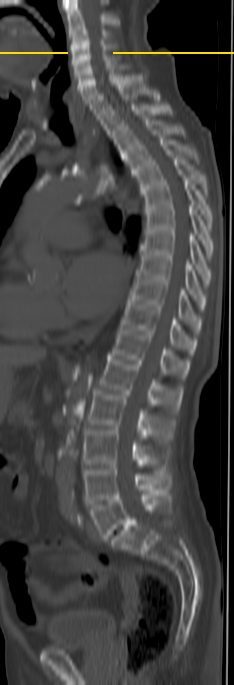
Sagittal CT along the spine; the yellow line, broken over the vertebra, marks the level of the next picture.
The line crosses the C4 vertebral body.
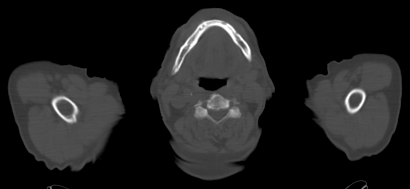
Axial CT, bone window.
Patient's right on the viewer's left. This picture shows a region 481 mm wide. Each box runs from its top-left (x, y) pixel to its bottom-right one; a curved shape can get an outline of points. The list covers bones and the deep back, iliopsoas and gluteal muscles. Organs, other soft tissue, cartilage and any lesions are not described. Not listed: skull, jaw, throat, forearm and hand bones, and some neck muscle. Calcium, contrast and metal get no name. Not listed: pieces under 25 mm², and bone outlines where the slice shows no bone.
| Structure | Location |
|---|---|
| C4 vertebra | (194, 94) to (239, 109) and (230, 112) to (240, 117) |
| part of C5 | outline (199, 105) (217, 122) (222, 119) (232, 107) (236, 107) (238, 111) (219, 122) (215, 122) (204, 114) (194, 115) (195, 108) |
| left humerus | (345, 88) to (365, 113) |
| right humerus | (51, 95) to (78, 123) |